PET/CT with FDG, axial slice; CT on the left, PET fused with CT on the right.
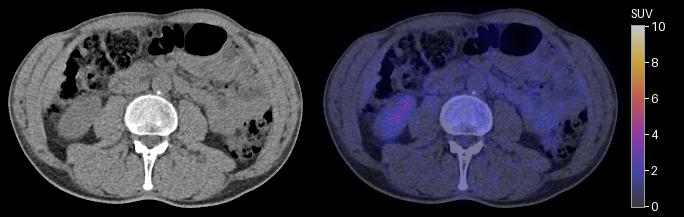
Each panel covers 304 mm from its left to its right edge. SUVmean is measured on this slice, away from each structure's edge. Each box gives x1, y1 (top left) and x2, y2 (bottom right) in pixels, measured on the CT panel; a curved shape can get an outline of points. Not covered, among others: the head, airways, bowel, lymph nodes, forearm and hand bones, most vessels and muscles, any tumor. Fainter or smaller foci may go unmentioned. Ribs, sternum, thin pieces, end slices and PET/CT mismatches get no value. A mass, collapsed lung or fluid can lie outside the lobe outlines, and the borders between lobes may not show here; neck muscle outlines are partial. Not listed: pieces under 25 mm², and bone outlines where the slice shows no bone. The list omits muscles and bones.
Abdomen.
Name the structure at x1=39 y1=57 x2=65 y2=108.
Liver.
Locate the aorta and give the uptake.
At x1=151 y1=75 x2=171 y2=93; SUVmean about 1.3.
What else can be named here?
Right kidney: x1=59 y1=99 x2=99 y2=136; SUVmean about 2.2
Inferior vena cava: x1=125 y1=79 x2=148 y2=91